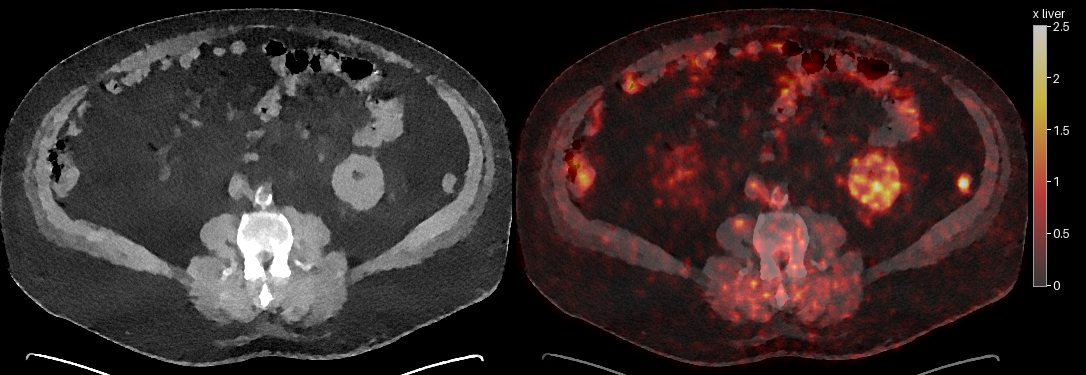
PET/CT with FDG, transverse slice; left: CT; right: fused PET/CT.
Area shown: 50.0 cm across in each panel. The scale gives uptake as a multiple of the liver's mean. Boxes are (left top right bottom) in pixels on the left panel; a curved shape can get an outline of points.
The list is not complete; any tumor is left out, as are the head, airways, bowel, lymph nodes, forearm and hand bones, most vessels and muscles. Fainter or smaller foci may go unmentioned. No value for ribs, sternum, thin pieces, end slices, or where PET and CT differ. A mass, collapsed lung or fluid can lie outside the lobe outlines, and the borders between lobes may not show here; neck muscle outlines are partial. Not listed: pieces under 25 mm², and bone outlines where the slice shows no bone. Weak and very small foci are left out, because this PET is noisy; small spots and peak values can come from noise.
Abdomen.
Left kidney (332 153 384 209): mean uptake 1.2 times the liver's. Aorta, (255 187 271 205), mean uptake 0.7 times the liver's. The inferior vena cava is at (229 179 251 197), mean uptake 0.8 times the liver's. Left deep back muscles, (274 268 342 321), mean uptake 0.5 times the liver's. The right deep back muscles are at (194 274 259 319), mean uptake 0.6 times the liver's. Left psoas (286 211 327 258): mean uptake 0.3 times the liver's. Right psoas, (204 214 236 258), mean uptake 0.3 times the liver's. Vertebrae (parts of two levels), (238 212 291 278) and (295 261 311 269) and (272 264 281 275) and (222 264 235 275) and (252 265 261 277) and (261 287 271 304), mean uptake 0.5 times the liver's.
On PET there is increased uptake at (358 183 364 190), in or next to the left kidney (peak over 2.5 x liver, where the scale ends).
There is also increased uptake at (444 179 450 187) (peak over 2.5 x liver, where the scale ends), outside the named organs.